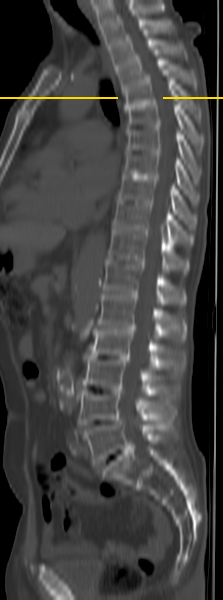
The yellow line on this side view shows where the following axial slice lies.
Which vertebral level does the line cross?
The line runs through the body of T5.
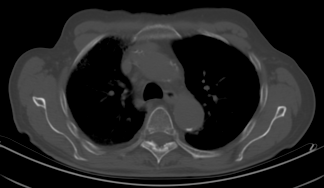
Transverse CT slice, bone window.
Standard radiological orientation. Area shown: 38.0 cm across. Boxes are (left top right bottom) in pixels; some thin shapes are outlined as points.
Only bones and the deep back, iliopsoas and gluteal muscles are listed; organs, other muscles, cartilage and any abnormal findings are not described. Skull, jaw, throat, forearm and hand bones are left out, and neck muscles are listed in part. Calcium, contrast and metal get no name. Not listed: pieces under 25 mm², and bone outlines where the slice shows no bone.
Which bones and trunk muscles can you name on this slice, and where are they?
On this slice:
T5 vertebra: (145 107 174 134) and outline 143,142 148,145 154,145 157,148 167,147 174,143 176,147 164,154 158,161 148,149 141,145
Part of T6: (164 142 173 146) and (145 141 154 144)
Left 2nd rib: (204 32 226 42)
Left 3rd rib: (249 54 260 70)
Left 4th rib: (260 86 267 107)
Left 5th rib: (240 120 254 140)
Left 6th rib: outline 176,134 177,138 186,146 196,151 216,152 216,154 207,157 194,156 177,142 175,138
Right 2nd rib: (73 35 103 65)
Right 3rd rib: (60 93 66 115)
Right 4th rib: (68 123 77 136)
Right 5th rib: (84 141 103 154)
Sternum: (135 23 179 39)
Left scapula: outline 279,106 285,107 284,114 273,121 266,134 251,142 244,149 242,157 238,160 239,154 245,145 266,131
Right scapula: outline 33,97 41,97 45,100 46,112 50,123 71,140 78,154 83,159 75,157 74,148 70,141 50,126 44,109 35,104
Left deep back muscles: (163 151 189 166)
Right deep back muscles: (126 151 154 166)